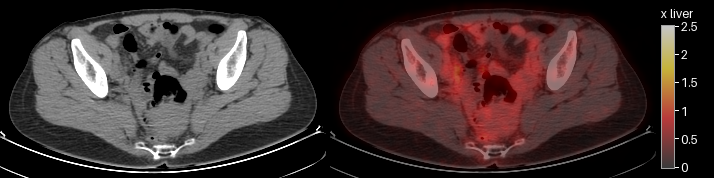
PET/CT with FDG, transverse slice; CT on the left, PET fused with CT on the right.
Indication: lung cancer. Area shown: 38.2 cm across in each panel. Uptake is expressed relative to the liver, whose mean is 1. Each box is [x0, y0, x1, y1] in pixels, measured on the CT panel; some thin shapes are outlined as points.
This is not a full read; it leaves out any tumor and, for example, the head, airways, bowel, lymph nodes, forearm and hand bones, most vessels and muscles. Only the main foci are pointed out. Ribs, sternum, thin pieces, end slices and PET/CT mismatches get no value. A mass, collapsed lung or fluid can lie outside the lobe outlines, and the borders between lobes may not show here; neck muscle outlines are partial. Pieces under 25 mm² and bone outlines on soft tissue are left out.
The slice passes through the pelvis.
Left external iliac artery at [201, 52, 206, 61]. The right external iliac artery is at [113, 53, 119, 62]. Left external iliac vein: [202, 60, 209, 72]. The right external iliac vein is at [111, 64, 119, 78]. The left gluteus maximus is at [201, 89, 288, 145], mean uptake 0.2 times the liver's. Right gluteus maximus, outline 41,93 67,99 114,121 134,150 126,151 95,133 47,118 37,104 38,95, mean uptake 0.2 times the liver's. Left gluteus medius [236, 34, 283, 96]: mean uptake 0.2 times the liver's. Right gluteus medius outline 43,47 49,48 51,61 68,86 95,107 70,96 56,97 40,90 35,75 35,57: mean uptake 0.2 times the liver's. Left gluteus minimus [239, 33, 263, 83]: mean uptake 0.2 times the liver's. Right gluteus minimus outline 58,41 64,45 70,65 88,91 73,85 58,67 53,56 54,44: mean uptake 0.3 times the liver's. Left iliopsoas, [205, 20, 244, 63], mean uptake 0.2 times the liver's. The right iliopsoas is at [70, 30, 112, 71], mean uptake 0.3 times the liver's. Left ilium [217, 31, 246, 89]: mean uptake 0.4 times the liver's. Right ilium, [71, 39, 107, 97], mean uptake 0.5 times the liver's. Sacrum: outline 189,139 193,139 193,142 183,145 173,155 170,152 160,152 157,154 157,158 149,150 135,146 136,143 143,143 149,149 163,145 172,145 177,148.